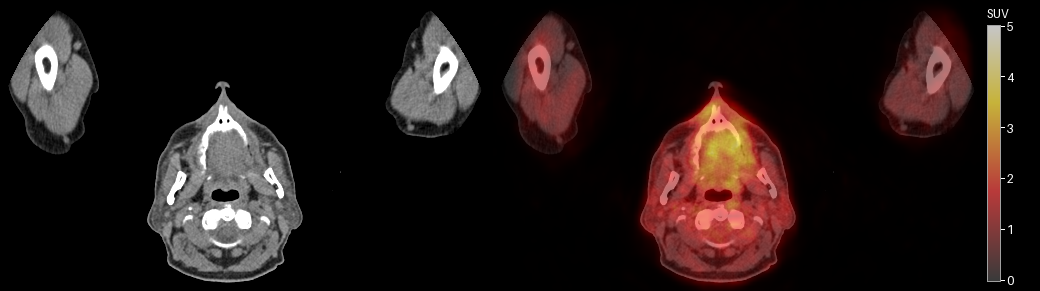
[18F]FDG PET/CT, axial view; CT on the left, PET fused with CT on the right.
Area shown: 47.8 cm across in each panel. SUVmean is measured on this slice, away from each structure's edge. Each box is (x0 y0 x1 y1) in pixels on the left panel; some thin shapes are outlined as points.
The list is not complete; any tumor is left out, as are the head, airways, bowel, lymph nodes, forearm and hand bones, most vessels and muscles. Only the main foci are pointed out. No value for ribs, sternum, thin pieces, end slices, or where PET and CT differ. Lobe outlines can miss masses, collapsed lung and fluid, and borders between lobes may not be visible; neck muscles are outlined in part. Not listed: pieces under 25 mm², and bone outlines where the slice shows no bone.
Level of the upper cervical spine.
Structures:
Left humerus: (434 46 457 94); SUVmean 0.8
Right humerus: (36 44 56 90); SUVmean 1.3
Cervical vertebrae (parts of two levels): (202 209 219 228) and (236 209 250 228) and (219 209 233 219) and (260 217 268 224) and (214 242 236 248)
A focus of increased uptake lies at the level of the upper neck, over 4 cm in front of the spine, near the midline, at (214 133 249 164); peak SUV 3.8 in this picture. A focus of increased uptake lies at the level of the upper neck, over 4 cm in front of the spine, near the midline, at (213 107 219 112); peak SUV 3.2 in this picture.